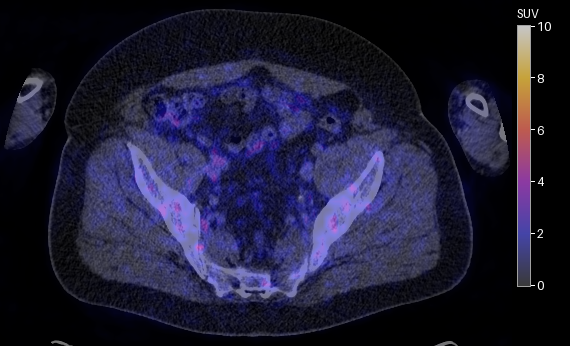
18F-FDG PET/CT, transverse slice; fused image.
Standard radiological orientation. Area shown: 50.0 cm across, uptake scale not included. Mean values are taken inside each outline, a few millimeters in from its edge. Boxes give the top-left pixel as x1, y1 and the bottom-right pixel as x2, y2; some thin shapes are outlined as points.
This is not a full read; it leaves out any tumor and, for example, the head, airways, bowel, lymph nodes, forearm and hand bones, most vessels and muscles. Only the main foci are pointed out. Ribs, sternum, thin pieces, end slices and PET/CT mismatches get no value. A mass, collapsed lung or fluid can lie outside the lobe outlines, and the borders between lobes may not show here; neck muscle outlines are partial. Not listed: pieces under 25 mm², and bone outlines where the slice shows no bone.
The slice passes through the pelvis.
Left external iliac artery at x1=311 y1=145 x2=320 y2=154. The right external iliac artery is at x1=209 y1=154 x2=228 y2=168. The left external iliac vein is at x1=300 y1=162 x2=313 y2=179. Right iliac vein: x1=206 y1=162 x2=219 y2=177. Left gluteus maximus, x1=301 y1=238 x2=436 y2=301, mean SUV 0.6. Right gluteus maximus x1=78 y1=235 x2=205 y2=299: mean SUV 0.6. Left gluteus medius x1=348 y1=154 x2=433 y2=248: mean SUV 0.9. The right gluteus medius is at x1=83 y1=152 x2=170 y2=247, mean SUV 0.9. The left gluteus minimus is at outline 398,151 410,152 411,156 400,174 393,196 376,213 361,216 383,184 388,158, mean SUV 1.4. Right gluteus minimus outline 112,145 119,145 125,151 134,182 159,212 159,222 144,213 124,193 112,159: mean SUV 1.2. Left iliopsoas muscle, x1=314 y1=131 x2=387 y2=193, mean SUV 1.1. Right iliopsoas muscle x1=131 y1=131 x2=202 y2=191: mean SUV 1.2. Left iliac bone, outline 377,151 382,152 384,164 376,194 354,217 347,230 328,246 322,262 312,270 309,265 314,248 315,220 329,200 365,170, mean SUV 1.9. The right iliac bone is at outline 129,142 145,154 163,181 193,206 199,267 195,268 189,262 183,246 167,228 161,212 138,187, mean SUV 1.9. Sacrum, x1=200 y1=251 x2=307 y2=298 and x1=195 y1=212 x2=199 y2=230, mean SUV 1.5.